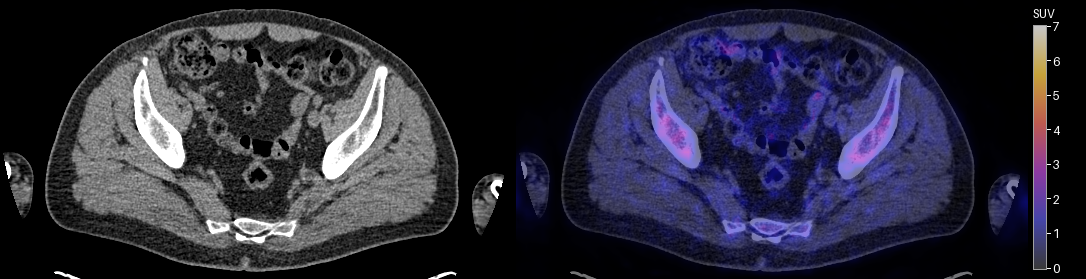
[18F]FDG PET/CT, transverse slice; left: CT; right: fused PET/CT.
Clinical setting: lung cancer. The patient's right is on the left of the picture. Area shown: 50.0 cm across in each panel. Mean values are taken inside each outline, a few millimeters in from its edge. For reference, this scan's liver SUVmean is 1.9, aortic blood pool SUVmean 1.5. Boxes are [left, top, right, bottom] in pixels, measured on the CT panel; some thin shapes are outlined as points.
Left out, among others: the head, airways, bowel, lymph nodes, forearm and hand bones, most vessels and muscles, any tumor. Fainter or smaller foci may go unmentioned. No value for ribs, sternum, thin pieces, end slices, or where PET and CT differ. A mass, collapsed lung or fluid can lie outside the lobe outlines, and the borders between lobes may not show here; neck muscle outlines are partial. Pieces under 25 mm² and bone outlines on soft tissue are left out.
Pelvis.
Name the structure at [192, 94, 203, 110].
Right external iliac vein.
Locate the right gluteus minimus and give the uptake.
Outline 129,68 133,69 131,123 153,156 127,142 115,120 115,89; SUVmean 0.8.
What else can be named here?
Right gluteus medius: [80, 71, 123, 160]; SUVmean 0.7
Right gluteus maximus: [74, 149, 207, 242]; SUVmean 0.7
Left external iliac vein: [308, 109, 319, 127]
Right ilium: [134, 71, 183, 167]; SUVmean 1.9
Right external iliac artery: [184, 89, 196, 97]
Left ilium: outline 380,66 387,69 387,74 376,136 342,173 329,179 323,171 326,149 360,116 374,83 375,71; SUVmean 1.9
Left gluteus medius: outline 405,91 416,101 427,124 431,143 430,165 417,173 386,174 348,185 349,178 400,136 405,125 405,115 401,110; SUVmean 0.8
Left gluteus minimus: outline 388,81 394,81 404,89 396,133 379,153 355,167 357,158 377,139 383,127; SUVmean 0.8
Right iliopsoas: [147, 63, 190, 127]; SUVmean 0.7
Sacrum: [234, 218, 296, 242] and [206, 220, 228, 233]; SUVmean 1.6
Left gluteus maximus: [294, 175, 431, 245]; SUVmean 0.7
Left iliopsoas: [320, 69, 374, 136]; SUVmean 0.9
Left external iliac artery: [312, 95, 322, 105]